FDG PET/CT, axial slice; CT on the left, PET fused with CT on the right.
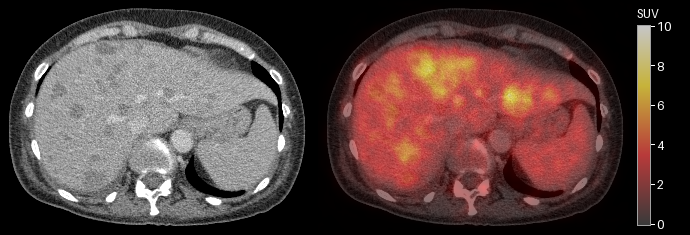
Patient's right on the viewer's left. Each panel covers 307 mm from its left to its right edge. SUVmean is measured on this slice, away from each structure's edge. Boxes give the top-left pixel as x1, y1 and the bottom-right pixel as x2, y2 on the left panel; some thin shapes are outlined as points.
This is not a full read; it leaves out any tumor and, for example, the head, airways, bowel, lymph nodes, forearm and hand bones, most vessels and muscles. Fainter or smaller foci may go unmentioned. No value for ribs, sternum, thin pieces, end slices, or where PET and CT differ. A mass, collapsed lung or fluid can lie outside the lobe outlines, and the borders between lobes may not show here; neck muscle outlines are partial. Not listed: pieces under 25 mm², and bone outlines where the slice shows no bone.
Lower chest and upper abdomen.
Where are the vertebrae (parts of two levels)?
At x1=152 y1=142 x2=168 y2=155 and x1=159 y1=169 x2=165 y2=173 and x1=136 y1=180 x2=144 y2=193 and x1=162 y1=180 x2=170 y2=193 and x1=137 y1=189 x2=167 y2=213.
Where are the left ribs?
At x1=270 y1=71 x2=281 y2=83 and x1=282 y1=104 x2=289 y2=116 and x1=278 y1=135 x2=283 y2=150 and x1=255 y1=178 x2=267 y2=191 and x1=207 y1=198 x2=220 y2=204.
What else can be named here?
Aorta: x1=170 y1=129 x2=192 y2=151; SUVmean 1.7, below the liver
Right deep back muscles: x1=110 y1=194 x2=147 y2=214; SUVmean 0.6
Right ribs: x1=34 y1=63 x2=47 y2=79 and x1=25 y1=103 x2=32 y2=116 and x1=31 y1=140 x2=40 y2=157 and x1=59 y1=189 x2=76 y2=200 and x1=107 y1=192 x2=115 y2=200
Spleen: x1=198 y1=104 x2=277 y2=190; SUVmean 2.8, similar to the liver
Stomach: x1=187 y1=106 x2=250 y2=140; SUVmean 2.3; within 1 cm of its outline or inside it: peak SUV 5.4 in this picture
Left lower lobe: outline 191,158 193,171 208,186 221,192 241,193 233,196 218,196 194,187 185,173 and x1=264 y1=77 x2=280 y2=97 and x1=279 y1=101 x2=281 y2=127
Left deep back muscles: x1=159 y1=194 x2=209 y2=216; SUVmean 0.6
Inferior vena cava: x1=128 y1=115 x2=149 y2=133; SUVmean 2.1, below the liver
Liver: x1=34 y1=40 x2=261 y2=188; SUVmean 3.0
Left upper lobe: x1=251 y1=63 x2=269 y2=79
There is increased uptake at x1=94 y1=51 x2=155 y2=97 and x1=185 y1=85 x2=213 y2=107 (brightest of these: peak SUV 8.2 in this picture).